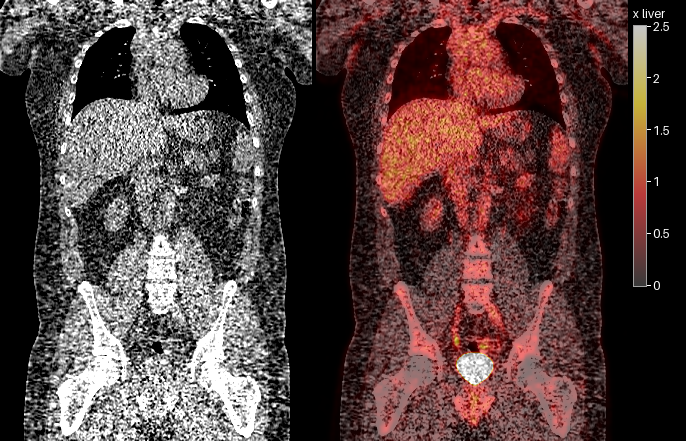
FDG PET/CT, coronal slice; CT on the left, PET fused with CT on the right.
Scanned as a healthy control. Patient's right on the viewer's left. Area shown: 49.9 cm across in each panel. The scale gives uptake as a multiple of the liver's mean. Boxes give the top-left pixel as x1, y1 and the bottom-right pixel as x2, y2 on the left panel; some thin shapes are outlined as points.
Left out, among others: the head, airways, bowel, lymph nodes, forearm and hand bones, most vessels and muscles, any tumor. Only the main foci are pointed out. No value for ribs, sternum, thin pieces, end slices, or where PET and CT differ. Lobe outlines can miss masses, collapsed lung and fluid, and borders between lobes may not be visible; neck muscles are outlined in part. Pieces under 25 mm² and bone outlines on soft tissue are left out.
The plane lies in the middle of the trunk.
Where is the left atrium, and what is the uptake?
At x1=150 y1=69 x2=181 y2=97; about 1.0 x liver.
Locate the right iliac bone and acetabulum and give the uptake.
Outline 82,281 86,281 91,287 97,311 109,333 119,341 126,362 125,380 122,380 121,372 111,361 94,358 92,321 82,296 77,292 77,287 80,286; about 0.7 x liver.
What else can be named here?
Left gluteus minimus: x1=223 y1=319 x2=242 y2=373; about 0.2 x liver
Left iliopsoas muscle: x1=176 y1=229 x2=222 y2=335; about 0.3 x liver
Right atrium: x1=136 y1=76 x2=154 y2=100; about 0.9 x liver
Left iliac vein: x1=169 y1=302 x2=184 y2=324; about 1.0 x liver
Left pubis: x1=166 y1=394 x2=177 y2=411; about 0.9 x liver
Spleen: x1=232 y1=130 x2=254 y2=175; about 0.8 x liver
Liver: x1=65 y1=101 x2=195 y2=209; mean uptake on this slice 1.0 times the whole liver's mean
Aorta: x1=161 y1=189 x2=174 y2=225 and x1=146 y1=35 x2=165 y2=53; about 0.9 x liver
Left lobe of the thyroid: x1=161 y1=0 x2=170 y2=8
Pulmonary artery: x1=155 y1=42 x2=181 y2=62; about 0.9 x liver
Right lobe of the thyroid: x1=146 y1=0 x2=153 y2=5
Left ventricle: x1=171 y1=78 x2=199 y2=100; about 0.9 x liver
Upper lobe of the right lung: x1=80 y1=28 x2=134 y2=69; about 0.3 x liver
Heart muscle: outline 186,72 199,73 203,76 208,86 207,93 201,102 192,106 172,106 169,100 191,100 199,91 200,86 196,81 192,78 183,77; about 0.6 x liver
Bladder: x1=142 y1=357 x2=171 y2=374; peak above the display maximum of 2.5 x liver
Left ribs: x1=188 y1=18 x2=201 y2=22 and x1=216 y1=29 x2=222 y2=33 and x1=228 y1=45 x2=234 y2=50 and x1=235 y1=60 x2=240 y2=66 and x1=240 y1=75 x2=245 y2=83 and x1=244 y1=94 x2=248 y2=102 and x1=247 y1=114 x2=252 y2=125 and x1=253 y1=138 x2=258 y2=147 and x1=255 y1=167 x2=259 y2=175 and x1=252 y1=199 x2=256 y2=207
IVC: x1=135 y1=158 x2=153 y2=228 and x1=138 y1=101 x2=155 y2=116; about 0.9 x liver
Right gluteus medius: x1=52 y1=296 x2=83 y2=377; about 0.2 x liver
Right ribs: x1=115 y1=19 x2=128 y2=27 and x1=94 y1=32 x2=101 y2=36 and x1=82 y1=45 x2=89 y2=52 and x1=75 y1=60 x2=81 y2=66 and x1=71 y1=75 x2=76 y2=83 and x1=69 y1=92 x2=74 y2=102 and x1=65 y1=116 x2=69 y2=125 and x1=61 y1=144 x2=64 y2=153 and x1=60 y1=176 x2=64 y2=184 and x1=65 y1=208 x2=69 y2=216
Vertebrae (parts of three levels): x1=150 y1=237 x2=171 y2=254 and x1=146 y1=259 x2=175 y2=277 and x1=145 y1=284 x2=175 y2=302; about 0.8 x liver
Left iliac bone and acetabulum: outline 230,280 234,281 236,288 223,322 222,361 209,361 206,364 197,365 193,372 193,380 190,381 188,376 190,374 190,363 197,344 200,338 210,330 218,317 223,301 223,289; about 0.6 x liver
Stomach with its contents: x1=178 y1=120 x2=213 y2=144; about 0.5 x liver
Right humerus: x1=48 y1=0 x2=59 y2=3
Right kidney: x1=104 y1=198 x2=126 y2=232
Portal or splenic vein: x1=184 y1=161 x2=189 y2=166
Left gluteus medius: x1=230 y1=292 x2=263 y2=371; about 0.3 x liver
Pancreas: x1=185 y1=149 x2=218 y2=173; about 0.5 x liver
Right femur: x1=57 y1=356 x2=117 y2=436; about 0.3 x liver
Right iliopsoas muscle: x1=93 y1=234 x2=144 y2=337; about 0.2 x liver
Upper lobe of the left lung: x1=180 y1=25 x2=242 y2=97; about 0.3 x liver
Right clavicle: x1=112 y1=0 x2=122 y2=5
Left humerus: x1=261 y1=0 x2=276 y2=8; about 0.5 x liver
Lower lobe of the left lung: outline 231,92 242,94 245,118 249,128 246,128 230,115 216,110 196,110 195,112 180,113 179,115 174,113 174,111 195,108 203,104 207,98 214,98; about 0.2 x liver
Lower lobe of the right lung: outline 103,89 129,91 131,97 129,100 96,100 82,107 71,119 76,95 81,92 102,91; about 0.4 x liver
Right gluteus minimus: x1=70 y1=309 x2=92 y2=370; about 0.2 x liver
Right ischiopubic ramus: x1=136 y1=394 x2=146 y2=411; about 0.9 x liver
Left femur: x1=199 y1=359 x2=260 y2=437; about 0.4 x liver
Middle lobe of the right lung: x1=76 y1=64 x2=129 y2=94; about 0.3 x liver
On PET there is increased uptake at x1=140 y1=353 x2=176 y2=384, in or next to the bladder (peak above the display maximum of 2.5 x liver). The bladder's uptake reaches beyond its CT outline.